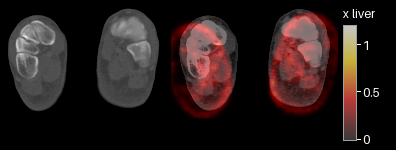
[18F]FDG PET/CT, axial view (bone window); left: CT; right: fused PET/CT.
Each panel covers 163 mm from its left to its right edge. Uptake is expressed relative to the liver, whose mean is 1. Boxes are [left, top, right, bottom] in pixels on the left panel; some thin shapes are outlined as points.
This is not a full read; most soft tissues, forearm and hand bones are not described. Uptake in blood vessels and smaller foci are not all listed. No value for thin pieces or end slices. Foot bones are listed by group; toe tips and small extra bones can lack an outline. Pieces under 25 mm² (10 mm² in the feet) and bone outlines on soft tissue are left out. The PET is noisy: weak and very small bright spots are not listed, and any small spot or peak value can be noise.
The slice passes through the ankles or feet.
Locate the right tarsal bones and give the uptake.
At [15, 20, 55, 78]; about 0.2 x liver.
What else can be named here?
Left tarsal bones: [110, 16, 150, 68]; about 0.2 x liver